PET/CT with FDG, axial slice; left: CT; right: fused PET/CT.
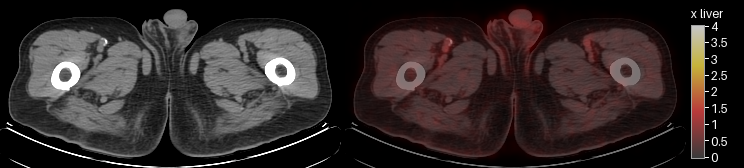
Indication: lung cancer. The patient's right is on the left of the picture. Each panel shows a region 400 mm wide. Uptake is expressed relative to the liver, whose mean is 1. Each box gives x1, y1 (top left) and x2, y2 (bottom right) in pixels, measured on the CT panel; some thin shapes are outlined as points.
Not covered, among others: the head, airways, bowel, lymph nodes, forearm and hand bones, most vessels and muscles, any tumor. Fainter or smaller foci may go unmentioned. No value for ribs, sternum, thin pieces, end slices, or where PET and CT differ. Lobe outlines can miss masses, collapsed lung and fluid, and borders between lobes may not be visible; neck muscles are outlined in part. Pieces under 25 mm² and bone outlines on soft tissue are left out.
Upper thighs.
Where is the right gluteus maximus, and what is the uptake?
At x1=58 y1=99 x2=124 y2=133; about 0.3 x liver.
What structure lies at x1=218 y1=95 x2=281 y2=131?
Left gluteus maximus, about 0.3 x liver.
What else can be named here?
Right femur: x1=51 y1=61 x2=79 y2=90; about 0.3 x liver
Left femur: x1=265 y1=57 x2=295 y2=86; about 0.2 x liver